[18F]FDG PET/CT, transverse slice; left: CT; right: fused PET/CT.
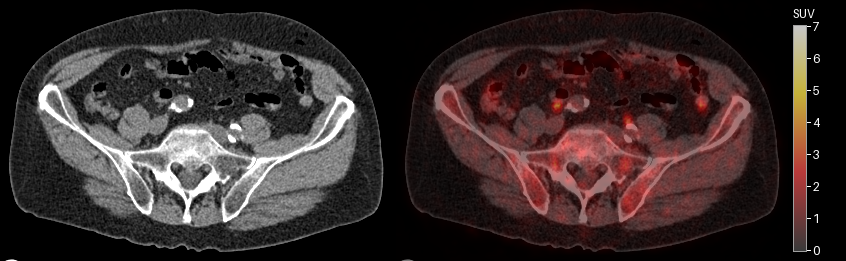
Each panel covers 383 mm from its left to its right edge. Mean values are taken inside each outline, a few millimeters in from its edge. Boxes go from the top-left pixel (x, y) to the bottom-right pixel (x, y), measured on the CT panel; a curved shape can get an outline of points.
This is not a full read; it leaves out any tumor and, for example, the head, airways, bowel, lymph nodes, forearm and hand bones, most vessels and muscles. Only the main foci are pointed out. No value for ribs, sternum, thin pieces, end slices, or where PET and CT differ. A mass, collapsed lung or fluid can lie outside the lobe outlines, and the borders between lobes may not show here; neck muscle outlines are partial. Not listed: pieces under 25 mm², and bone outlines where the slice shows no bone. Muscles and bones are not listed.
The slice passes through the pelvis.
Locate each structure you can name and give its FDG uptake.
Outlined structures:
Left iliac artery: (228, 124) to (241, 142)
Right iliac artery: (170, 95) to (192, 111); SUVmean about 1.1
Left iliac vein: (205, 123) to (227, 143); SUVmean about 0.9
Right iliac vein: (148, 116) to (167, 134); SUVmean about 0.9